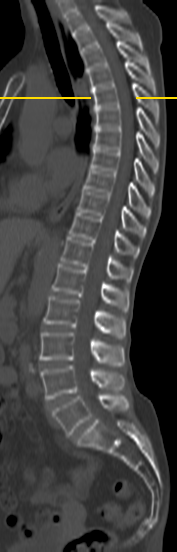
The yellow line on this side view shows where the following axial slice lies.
The line runs through the body of T5.
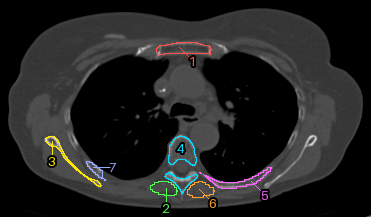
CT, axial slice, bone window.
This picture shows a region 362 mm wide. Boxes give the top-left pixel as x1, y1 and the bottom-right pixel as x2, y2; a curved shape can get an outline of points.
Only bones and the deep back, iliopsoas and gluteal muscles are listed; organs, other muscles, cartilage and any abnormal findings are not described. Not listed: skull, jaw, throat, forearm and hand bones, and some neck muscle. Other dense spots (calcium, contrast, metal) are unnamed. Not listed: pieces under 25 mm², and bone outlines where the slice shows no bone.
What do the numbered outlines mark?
1: sternum
2: right deep back muscles
3: right scapula
4: T5 vertebra
5: left 6th rib
6: left deep back muscles
7: right 5th rib
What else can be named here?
Left 2nd rib: x1=264 y1=57 x2=277 y2=69
Left 3rd rib: x1=295 y1=87 x2=303 y2=100
Left 4th rib: x1=298 y1=107 x2=303 y2=120
Left 5th rib: x1=287 y1=132 x2=296 y2=148
Right 2nd rib: x1=81 y1=64 x2=97 y2=84
Right 3rd rib: x1=64 y1=108 x2=69 y2=123
Right 4th rib: x1=69 y1=133 x2=77 y2=149
Left scapula: x1=264 y1=134 x2=316 y2=187